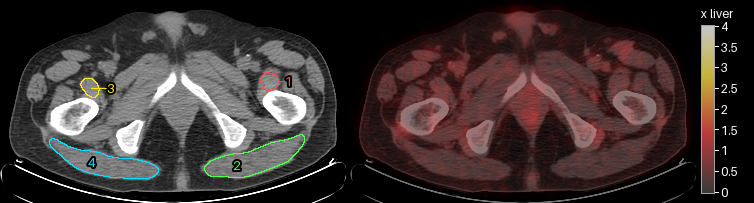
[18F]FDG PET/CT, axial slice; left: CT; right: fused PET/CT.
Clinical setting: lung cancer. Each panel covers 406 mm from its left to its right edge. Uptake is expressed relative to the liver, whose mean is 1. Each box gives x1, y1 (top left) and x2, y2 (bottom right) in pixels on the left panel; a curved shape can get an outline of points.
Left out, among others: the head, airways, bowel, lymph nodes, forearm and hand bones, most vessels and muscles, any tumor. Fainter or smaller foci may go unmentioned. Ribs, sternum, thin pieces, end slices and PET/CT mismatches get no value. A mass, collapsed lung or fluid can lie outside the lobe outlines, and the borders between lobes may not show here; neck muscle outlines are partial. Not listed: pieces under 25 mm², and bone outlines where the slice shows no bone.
Pelvis.
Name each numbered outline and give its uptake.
1: left iliopsoas muscle, about 0.5 x liver
2: left gluteus maximus, about 0.3 x liver
3: right iliopsoas muscle, about 0.6 x liver
4: right gluteus maximus, about 0.3 x liver
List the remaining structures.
Left ischium and pubis: outline 183,72 203,90 221,114 245,129 244,137 237,146 229,147 226,144 224,132 216,117 181,81; about 0.5 x liver
Right ischium: x1=116 y1=120 x2=142 y2=153; about 0.4 x liver
Right pubis: outline 171,73 175,76 174,84 159,98 153,101 158,88
Left femur: x1=263 y1=90 x2=306 y2=124; about 0.4 x liver
Right femur: x1=50 y1=98 x2=98 y2=135; about 0.4 x liver